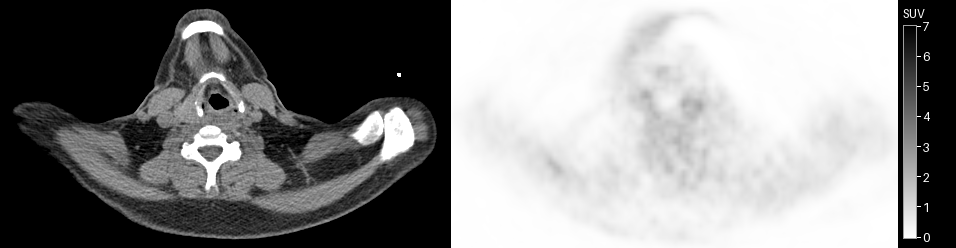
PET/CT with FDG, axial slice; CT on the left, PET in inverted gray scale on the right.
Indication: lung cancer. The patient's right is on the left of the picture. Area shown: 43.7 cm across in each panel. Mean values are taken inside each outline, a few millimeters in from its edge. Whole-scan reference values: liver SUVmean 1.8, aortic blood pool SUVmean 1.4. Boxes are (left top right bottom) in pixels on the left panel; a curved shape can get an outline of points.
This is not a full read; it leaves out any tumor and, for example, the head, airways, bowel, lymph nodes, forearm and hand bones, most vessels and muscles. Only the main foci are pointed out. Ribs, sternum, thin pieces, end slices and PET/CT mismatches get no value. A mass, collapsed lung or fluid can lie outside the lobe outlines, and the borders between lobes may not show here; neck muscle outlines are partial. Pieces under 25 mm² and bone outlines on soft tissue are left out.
Level of the middle cervical spine.
[{"structure": "left deep back muscles (part)", "location": "(220 162 250 194)", "uptake": "SUVmean about 1.1"}, {"structure": "right deep back muscles (part)", "location": "(173 164 202 191)", "uptake": "SUVmean about 0.6"}, {"structure": "left clavicle", "location": "(354 113 383 141)", "uptake": "SUVmean about 0.7"}, {"structure": "left scapula", "location": "(382 109 412 158)", "uptake": "SUVmean about 0.7"}, {"structure": "cervical vertebrae (parts of two levels)", "location": "(200 126 219 134) and outline 197,133 205,141 216,139 222,133 228,144 234,141 239,144 239,157 222,161 215,172 215,185 207,189 208,169 196,158 186,158 182,154 183,142 193,144"}]